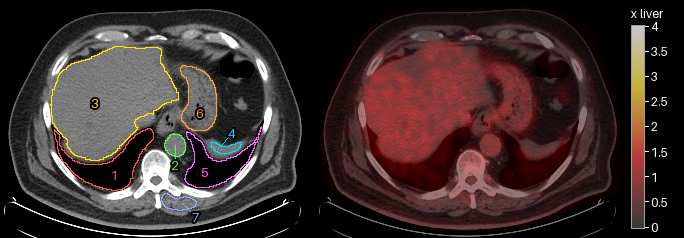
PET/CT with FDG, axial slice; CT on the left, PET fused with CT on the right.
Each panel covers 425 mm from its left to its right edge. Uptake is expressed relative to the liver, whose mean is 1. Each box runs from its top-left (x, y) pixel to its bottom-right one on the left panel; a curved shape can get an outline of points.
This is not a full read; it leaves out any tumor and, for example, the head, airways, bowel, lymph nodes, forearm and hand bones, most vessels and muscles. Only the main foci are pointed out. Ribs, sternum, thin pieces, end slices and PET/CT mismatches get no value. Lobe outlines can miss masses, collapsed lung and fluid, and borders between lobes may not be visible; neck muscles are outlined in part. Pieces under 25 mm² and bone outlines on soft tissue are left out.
Lower chest and upper abdomen.
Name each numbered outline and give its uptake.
1: right lower lobe, mean uptake 0.6 times the liver's
2: aorta, mean uptake 0.9 times the liver's
3: liver, mean uptake on this slice 0.9 times the whole liver's mean
4: spleen
5: left lower lobe, mean uptake 0.4 times the liver's
6: stomach, mean uptake 0.8 times the liver's
7: left deep back muscles, mean uptake 0.4 times the liver's
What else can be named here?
Inferior vena cava: (135, 114) to (153, 126)
Right deep back muscles: (118, 193) to (154, 209); mean uptake 0.5 times the liver's
Vertebrae (parts of two levels): (134, 150) to (179, 198) and (156, 195) to (159, 207); mean uptake 0.8 times the liver's
Right ribs: (52, 57) to (65, 75) and (44, 103) to (50, 128) and outline (52, 153) (58, 157) (82, 188) (63, 172) (55, 161) and (100, 188) to (131, 198)
Left ribs: (231, 43) to (237, 47) and (257, 60) to (267, 81) and (262, 108) to (270, 132) and outline (254, 157) (254, 162) (249, 170) (239, 181) (226, 190) (235, 177) and (181, 186) to (208, 196)